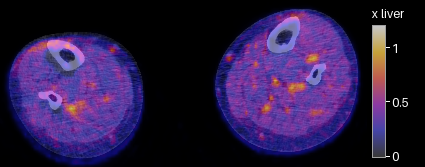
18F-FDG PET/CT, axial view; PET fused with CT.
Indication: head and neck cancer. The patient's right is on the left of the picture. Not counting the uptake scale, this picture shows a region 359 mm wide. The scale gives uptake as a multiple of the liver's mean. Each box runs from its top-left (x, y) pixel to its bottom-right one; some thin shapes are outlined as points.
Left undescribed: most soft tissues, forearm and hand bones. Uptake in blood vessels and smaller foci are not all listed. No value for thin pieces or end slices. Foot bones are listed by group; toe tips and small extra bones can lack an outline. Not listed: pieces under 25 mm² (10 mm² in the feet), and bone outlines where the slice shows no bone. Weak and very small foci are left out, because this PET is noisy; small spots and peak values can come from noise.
The slice passes through the lower legs.
| Structure | Location | Uptake |
|---|---|---|
| left fibula | (306, 63) to (325, 84) | mean uptake 0.2 times the liver's |
| right fibula | (39, 91) to (61, 109) | mean uptake 0.4 times the liver's |
| left tibia | (266, 16) to (300, 53) | mean uptake 0.1 times the liver's |
| right tibia | (47, 40) to (84, 71) | mean uptake 0.2 times the liver's |